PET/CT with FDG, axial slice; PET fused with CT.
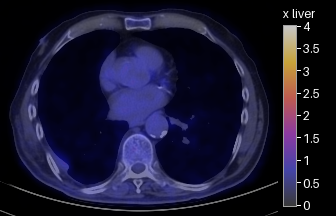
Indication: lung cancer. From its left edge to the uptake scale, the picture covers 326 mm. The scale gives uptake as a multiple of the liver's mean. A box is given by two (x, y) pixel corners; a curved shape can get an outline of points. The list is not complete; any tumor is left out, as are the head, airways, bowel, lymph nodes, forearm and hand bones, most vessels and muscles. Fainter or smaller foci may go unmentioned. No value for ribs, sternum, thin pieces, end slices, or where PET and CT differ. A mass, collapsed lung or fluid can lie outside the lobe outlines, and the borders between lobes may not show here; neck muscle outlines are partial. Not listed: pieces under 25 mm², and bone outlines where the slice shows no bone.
Thoracic level.
Structures:
Left lower lobe: (157, 97)-(241, 183); mean uptake 0.3 times the liver's
Right lower lobe: (39, 84)-(126, 183); mean uptake 0.2 times the liver's
Right middle lobe: outline (105, 30) (116, 33) (118, 41) (95, 68) (95, 81) (102, 96) (87, 93) (77, 84) (71, 88) (66, 83) (44, 87) (48, 80) (63, 78) (78, 53) (85, 49) (91, 39); mean uptake 0.1 times the liver's
Left upper lobe: (141, 28)-(241, 108); mean uptake 0.1 times the liver's
Right upper lobe: outline (98, 30) (104, 31) (91, 38) (84, 49) (77, 53) (63, 77) (48, 79) (43, 86) (41, 84) (45, 70) (60, 48) (73, 39)
Left atrium: (112, 86)-(164, 121); mean uptake 0.7 times the liver's
Right atrium: (96, 55)-(113, 90); mean uptake 0.6 times the liver's
Right ventricle: (134, 45)-(162, 69); mean uptake 0.6 times the liver's
Aorta: (113, 60)-(144, 87) and (145, 114)-(167, 136); mean uptake 0.7 times the liver's
Left deep back muscles: (142, 181)-(173, 194)
Right deep back muscles: (111, 182)-(134, 195)
Sternum: (124, 17)-(151, 29)
Vertebrae (parts of two levels): (113, 134)-(164, 187) and (133, 179)-(142, 187); mean uptake 0.8 times the liver's
Right ribs: (54, 33)-(71, 52) and (31, 80)-(38, 95) and (29, 105)-(35, 119) and (36, 124)-(42, 140) and (47, 154)-(60, 180) and (116, 163)-(122, 176) and (83, 179)-(113, 193)
Left ribs: (203, 30)-(213, 40) and (235, 62)-(243, 75) and (242, 88)-(247, 101) and (241, 110)-(247, 124) and (231, 135)-(240, 161) and (154, 162)-(157, 172) and (166, 179)-(208, 190)